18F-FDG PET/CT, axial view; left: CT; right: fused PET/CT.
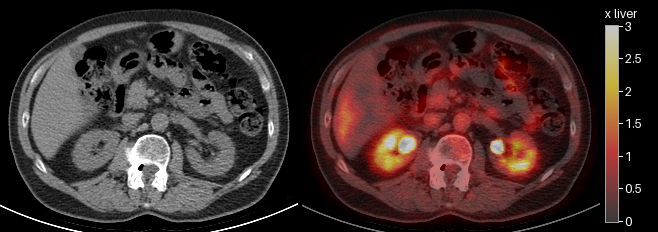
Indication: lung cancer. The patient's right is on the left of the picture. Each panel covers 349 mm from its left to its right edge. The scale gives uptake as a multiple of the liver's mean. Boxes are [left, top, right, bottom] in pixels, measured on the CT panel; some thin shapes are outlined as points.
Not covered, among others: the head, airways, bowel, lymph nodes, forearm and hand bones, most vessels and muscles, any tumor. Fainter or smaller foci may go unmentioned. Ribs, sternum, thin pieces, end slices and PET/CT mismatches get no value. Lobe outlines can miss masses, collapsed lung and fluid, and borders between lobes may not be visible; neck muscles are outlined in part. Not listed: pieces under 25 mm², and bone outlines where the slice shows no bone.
The slice passes through the abdomen.
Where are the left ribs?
At [269, 122, 273, 134] and [240, 170, 250, 180].
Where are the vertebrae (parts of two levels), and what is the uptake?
At [127, 135, 169, 190] and [134, 176, 142, 188] and [152, 179, 159, 188]; mean uptake 0.8 times the liver's.
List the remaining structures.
Right psoas: [112, 143, 125, 169]
Inferior vena cava: [123, 113, 139, 124]
Left deep back muscles: [153, 182, 209, 211]; mean uptake 0.4 times the liver's
Aorta: [151, 112, 168, 130]; mean uptake 1.1 times the liver's
Left kidney: [187, 130, 234, 175]; mean uptake 1.7 times the liver's
Liver: [30, 49, 90, 157]; mean uptake on this slice 0.7 times the whole liver's mean
Right kidney: [73, 130, 119, 170]; mean uptake 2.3 times the liver's
Right ribs: [23, 119, 27, 125] and [36, 160, 45, 171]
Gallbladder: [70, 46, 84, 61]
Stomach: [148, 29, 183, 55] and [112, 53, 142, 80]; mean uptake 0.2 times the liver's
Pancreas: [125, 80, 147, 107]; mean uptake 0.8 times the liver's
Right deep back muscles: [80, 181, 141, 210]; mean uptake 0.4 times the liver's
Left psoas: [171, 143, 181, 172]
Increased uptake in or close to the left kidney lies at [188, 140, 201, 153] and [208, 160, 226, 169]; brightest of these: peak over 3 x liver, where the scale ends. On PET there is increased uptake at [76, 133, 95, 153], [82, 155, 96, 167] and [96, 136, 113, 153], in or next to the right kidney (highest among them: peak over 3 x liver, where the scale ends).